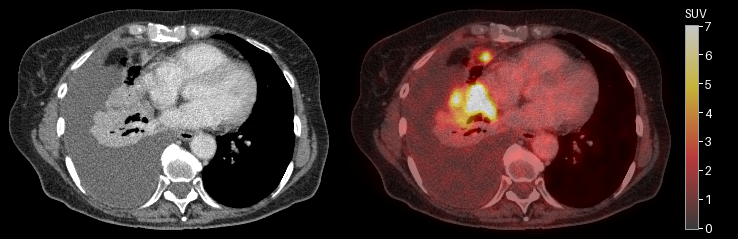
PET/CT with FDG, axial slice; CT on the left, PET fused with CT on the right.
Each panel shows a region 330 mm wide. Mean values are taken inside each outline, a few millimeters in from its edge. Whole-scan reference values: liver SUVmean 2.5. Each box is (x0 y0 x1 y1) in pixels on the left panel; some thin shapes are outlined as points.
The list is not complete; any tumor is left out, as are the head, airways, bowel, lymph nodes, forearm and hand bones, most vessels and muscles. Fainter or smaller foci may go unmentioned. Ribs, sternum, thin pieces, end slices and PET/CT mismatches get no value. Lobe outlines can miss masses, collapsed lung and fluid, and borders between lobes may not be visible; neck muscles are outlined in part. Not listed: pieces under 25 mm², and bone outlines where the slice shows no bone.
Thoracic level.
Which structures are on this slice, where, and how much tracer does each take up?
Left lower lobe, (202 102 294 206), SUVmean 0.7, well below the liver. Left upper lobe, outline 218,35 237,36 268,53 288,82 291,103 282,101 252,114 258,98 258,76 241,50 232,41 216,37, SUVmean 0.5, well below the liver. Myocardium outline 232,61 251,65 257,75 258,91 248,114 235,123 225,123 222,118 235,112 244,101 247,79 241,72 233,72 218,83 198,80 198,76: SUVmean 1.2, below the liver. Left atrium (162 99 221 129): SUVmean 1.8, below the liver. Right atrium, (136 61 180 109), SUVmean 1.8, below the liver. The left ventricle is at (192 73 246 117), SUVmean 1.7, below the liver. Right ventricle (167 44 232 80): SUVmean 1.6, below the liver. Aorta (190 133 215 158): SUVmean 2.1, below the liver. The left deep back muscles are at (189 204 220 220), SUVmean 0.9. The right deep back muscles are at (147 201 177 218), SUVmean 1.0. The sternum is at (155 25 176 41). Vertebrae (parts of two levels): (162 145 200 171) and (187 190 197 197) and (164 195 195 212). The right ribs are at (72 52 91 69) and (58 84 66 97) and (58 118 63 135) and (65 156 84 192) and (143 181 164 206). Left ribs at (249 39 271 52) and (284 72 294 86) and (293 116 300 134) and (273 162 292 195) and (196 179 218 206).
Focal uptake in the chest, right of the midline, next to the right atrium, at (107 83 155 128): peak above SUV 7, the top of the scale. A focus of increased uptake lies in the chest, right of the midline, next to the right atrium, at (136 52 149 61); peak above SUV 7, the top of the scale.